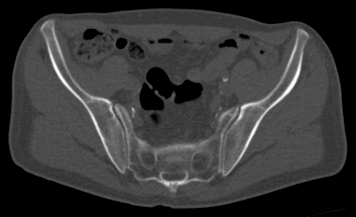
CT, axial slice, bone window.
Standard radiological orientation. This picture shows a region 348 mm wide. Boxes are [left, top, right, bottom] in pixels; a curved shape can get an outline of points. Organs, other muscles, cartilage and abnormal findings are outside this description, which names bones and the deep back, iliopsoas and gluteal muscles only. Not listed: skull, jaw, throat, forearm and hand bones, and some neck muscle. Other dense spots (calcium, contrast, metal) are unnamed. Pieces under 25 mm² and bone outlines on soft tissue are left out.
The slice passes through the pelvis.
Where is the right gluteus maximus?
Outline 36,115 54,123 71,142 95,159 112,166 132,190 119,190 42,159 36,153 31,134.
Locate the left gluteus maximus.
Outline 309,128 317,129 321,140 320,155 314,161 273,171 237,190 221,191 228,179 259,154.
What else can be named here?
Left gluteus minimus: outline 307,45 314,52 308,84 294,101 270,114 298,81
Left gluteus medius: outline 316,60 323,65 324,91 314,116 271,144 255,148 256,139 265,126 307,87
Left ilium: outline 298,29 303,29 309,38 303,46 297,81 263,115 237,164 227,175 222,175 222,143 225,132 238,116 236,109 244,103 261,99 275,87 289,61
Right deep back muscles: [139, 182, 166, 193]
Right gluteus minimus: outline 41,42 50,67 80,107 76,107 48,81 39,58
Right iliopsoas: [64, 51, 127, 94]
Sacrum: outline 118,106 126,109 135,136 146,142 150,149 209,139 216,133 219,115 234,109 237,113 223,132 220,171 209,181 190,181 178,185 175,191 170,191 155,179 139,181 127,168 127,139 124,125 116,113
Right ilium: outline 47,20 54,20 55,36 72,76 91,94 112,103 112,110 123,128 126,146 123,167 116,167 108,158 87,109 56,74 41,31 42,23
Right gluteus medius: outline 28,59 35,60 61,98 92,126 97,144 81,141 31,101 24,74
Left iliopsoas: [230, 42, 292, 101]
Left deep back muscles: [185, 185, 204, 196]